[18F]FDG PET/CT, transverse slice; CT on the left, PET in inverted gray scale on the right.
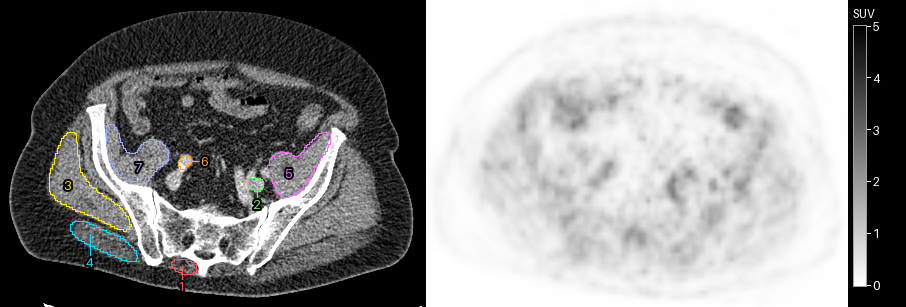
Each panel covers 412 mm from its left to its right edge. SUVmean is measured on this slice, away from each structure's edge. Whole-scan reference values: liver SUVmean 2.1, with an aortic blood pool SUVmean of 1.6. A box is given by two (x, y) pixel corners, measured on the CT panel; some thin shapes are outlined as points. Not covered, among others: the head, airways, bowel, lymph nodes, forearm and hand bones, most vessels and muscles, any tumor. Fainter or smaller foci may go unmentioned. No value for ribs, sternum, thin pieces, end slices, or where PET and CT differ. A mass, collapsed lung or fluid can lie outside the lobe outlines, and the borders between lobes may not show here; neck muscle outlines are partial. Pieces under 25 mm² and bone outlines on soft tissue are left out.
The slice passes through the pelvis.
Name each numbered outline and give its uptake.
1: right paraspinal muscles, mean SUV 0.6
2: left iliac vein
3: right gluteus medius, mean SUV 0.7
4: right gluteus maximus, mean SUV 0.4
5: left iliopsoas muscle, mean SUV 0.9
6: right iliac artery
7: right iliopsoas muscle, mean SUV 0.8
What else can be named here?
Left iliac artery: (261, 168)-(268, 177)
Right iliac vein: (166, 170)-(180, 184)
Left paraspinal muscles: (214, 265)-(231, 275)
Left gluteus maximus: (260, 238)-(363, 278); mean SUV 0.6
Left gluteus medius: (284, 158)-(374, 246); mean SUV 0.8
Left gluteus minimus: outline (341, 144) (353, 152) (353, 161) (334, 197) (316, 211) (309, 212) (309, 207) (321, 197) (331, 181) (335, 156); mean SUV 0.8
Right gluteus minimus: outline (83, 121) (88, 122) (91, 158) (109, 191) (104, 191) (90, 180) (81, 164) (80, 133); mean SUV 0.7
Left iliac bone: outline (332, 128) (337, 128) (343, 138) (337, 147) (325, 191) (294, 221) (271, 257) (251, 274) (247, 265) (251, 263) (255, 241) (269, 207) (280, 199) (296, 195) (311, 180) (331, 144); mean SUV 1.2
Right iliac bone: outline (97, 104) (105, 104) (103, 132) (109, 164) (121, 178) (130, 184) (149, 188) (151, 192) (156, 210) (157, 246) (162, 255) (157, 264) (147, 263) (138, 246) (137, 230) (127, 208) (95, 166) (92, 121) (87, 108); mean SUV 1.2
Sacrum: (155, 196)-(265, 275); mean SUV 1.0